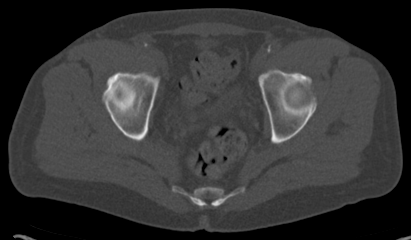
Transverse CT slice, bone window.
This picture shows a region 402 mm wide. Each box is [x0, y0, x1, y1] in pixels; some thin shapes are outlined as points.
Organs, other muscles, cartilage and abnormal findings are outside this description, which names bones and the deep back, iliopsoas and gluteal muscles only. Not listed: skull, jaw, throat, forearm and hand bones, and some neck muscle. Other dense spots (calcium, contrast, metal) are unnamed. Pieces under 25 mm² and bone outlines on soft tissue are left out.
Pelvic level.
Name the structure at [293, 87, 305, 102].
Left femur.
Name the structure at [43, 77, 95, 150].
Right gluteus medius.
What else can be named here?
Left iliopsoas: [270, 40, 333, 68]
Right gluteus maximus: outline 43,136 53,137 79,151 130,160 153,169 176,197 176,205 160,204 135,188 116,182 51,172 40,161
Left gluteus minimus: outline 339,71 347,72 347,84 336,115 321,131 305,138 303,134 322,108
Left gluteus medius: [300, 76, 373, 153]
Right ilium and acetabulum: [102, 71, 159, 141]
Right iliopsoas: [88, 40, 152, 70]
Right gluteus minimus: outline 79,77 85,80 118,133 100,130 83,113 74,95
Sacrum: [173, 186, 244, 207]
Left gluteus maximus: [245, 143, 362, 204]
Left ilium and acetabulum: [259, 68, 316, 144]